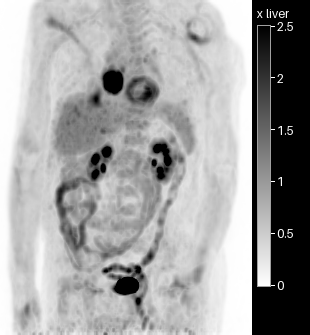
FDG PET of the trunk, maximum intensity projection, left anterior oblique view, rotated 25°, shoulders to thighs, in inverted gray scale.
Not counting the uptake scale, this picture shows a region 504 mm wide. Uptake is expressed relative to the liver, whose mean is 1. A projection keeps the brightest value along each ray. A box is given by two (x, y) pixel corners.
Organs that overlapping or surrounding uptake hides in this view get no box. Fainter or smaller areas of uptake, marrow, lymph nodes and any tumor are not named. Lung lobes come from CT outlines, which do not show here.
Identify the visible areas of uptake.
The liver is at (50, 93)-(165, 160), projected value about 1.2 x the liver's mean. Spleen (149, 99)-(194, 155): projected value about 0.9 x the liver's mean. Left kidney, (141, 134)-(177, 185), peak above 2.5 times the liver's mean, the top of the scale. Right kidney, (79, 142)-(115, 185), peak above 2.5 times the liver's mean, the top of the scale. Urinary bladder, (109, 277)-(140, 295), peak above 2.5 times the liver's mean, the top of the scale.
Increased uptake in the right lung field, in or next to the right lower lobe covers (100, 64)-(124, 95) (peak above 2.5 times the liver's mean, the top of the scale). Focal uptake in the lower chest or upper abdomen, right of the midline, at (91, 89)-(101, 105): peak above 2.5 times the liver's mean, the top of the scale. Focal uptake in the left arm or shoulder, at (187, 32)-(200, 43): peak uptake 2.0 times the liver's mean.
Further areas of uptake project over the abdomen or pelvis at (57, 184)-(65, 203), (134, 264)-(142, 275), (102, 267)-(113, 273), (134, 297)-(141, 305) and (125, 267)-(132, 273); highest among them: peak above 2.5 times the liver's mean, the top of the scale.